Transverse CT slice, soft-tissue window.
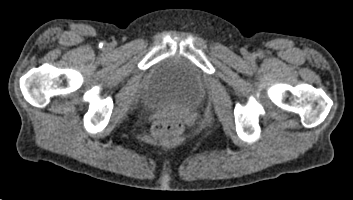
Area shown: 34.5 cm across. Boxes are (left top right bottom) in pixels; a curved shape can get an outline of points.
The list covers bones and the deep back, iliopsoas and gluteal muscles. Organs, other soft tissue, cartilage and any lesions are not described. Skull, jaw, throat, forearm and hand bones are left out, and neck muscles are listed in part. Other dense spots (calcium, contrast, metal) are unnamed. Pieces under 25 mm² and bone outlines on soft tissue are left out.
The slice passes through the pelvis.
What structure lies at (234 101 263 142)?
Left ischium.
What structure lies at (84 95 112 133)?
Right ischium.
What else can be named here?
Left pubis: (179 37 213 73)
Right pubis: (137 35 175 70)
Left femur: (268 83 332 127)
Right gluteus maximus: outline 34,111 61,118 102,145 138,155 150,166 150,173 144,177 131,176 45,147 37,140 31,125
Left gluteus maximus: (182 132 313 179)
Right femur: (20 64 82 107)
Left iliopsoas muscle: (262 58 293 77)
Right iliopsoas muscle: (67 46 93 65)